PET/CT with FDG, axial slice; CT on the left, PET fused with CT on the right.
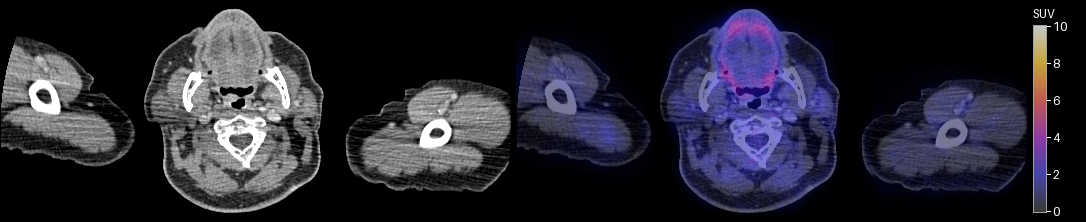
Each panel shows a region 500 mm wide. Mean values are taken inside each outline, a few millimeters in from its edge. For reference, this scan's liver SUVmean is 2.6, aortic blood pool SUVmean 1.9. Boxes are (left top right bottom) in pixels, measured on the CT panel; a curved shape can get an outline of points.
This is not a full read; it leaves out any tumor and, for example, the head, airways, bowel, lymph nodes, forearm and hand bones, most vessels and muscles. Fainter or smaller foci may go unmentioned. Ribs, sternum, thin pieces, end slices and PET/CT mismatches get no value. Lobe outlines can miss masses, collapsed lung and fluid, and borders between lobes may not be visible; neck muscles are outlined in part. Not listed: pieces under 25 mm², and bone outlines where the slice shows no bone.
Level of the upper cervical spine.
Left humerus, (419 119 450 148), mean SUV 0.7. Right humerus, (29 79 60 114), mean SUV 0.7. The cervical vertebra is at (214 117 265 166), mean SUV 1.9.
A focus of increased uptake lies at the level of the upper neck, over 4 cm in front of the spine, near the midline, at (235 25 252 34); SUV up to 4.4 here. A focus of increased uptake lies at the level of the upper neck, over 4 cm in front of the spine, at (214 21 228 33); SUV up to 4.3 here. There is a focus of increased uptake at the level of the upper neck, over 4 cm in front of the spine (SUV up to 4.2 here), at (206 69 215 80). Focal uptake at the level of the upper neck, left of the midline, in front of the spine, at (248 74 257 86): SUV up to 4.2 here.